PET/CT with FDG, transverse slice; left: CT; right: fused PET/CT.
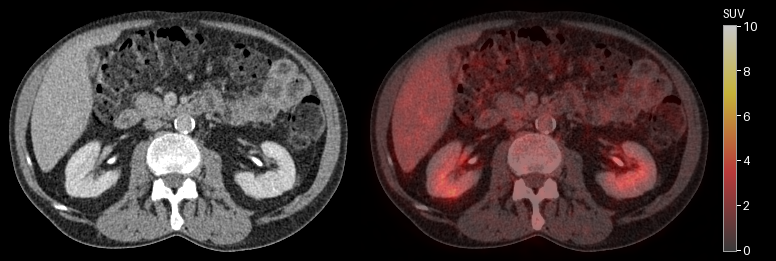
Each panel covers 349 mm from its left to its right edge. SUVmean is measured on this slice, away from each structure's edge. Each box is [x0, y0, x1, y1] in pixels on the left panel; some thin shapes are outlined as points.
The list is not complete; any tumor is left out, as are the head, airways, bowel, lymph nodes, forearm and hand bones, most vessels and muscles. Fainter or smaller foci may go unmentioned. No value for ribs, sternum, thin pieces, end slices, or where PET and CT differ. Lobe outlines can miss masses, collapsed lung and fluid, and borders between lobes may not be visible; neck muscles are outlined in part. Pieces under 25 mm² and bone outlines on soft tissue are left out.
Abdominal level.
The gallbladder is at [86, 50, 99, 73]. Left kidney [235, 140, 296, 198]: SUVmean about 2.3. Right kidney [66, 140, 119, 196]: SUVmean about 2.4. The liver is at [30, 33, 117, 170], SUVmean about 1.9. Pancreas, [135, 93, 163, 115], SUVmean about 1.3. Aorta [175, 114, 194, 132]: SUVmean about 1.6. Inferior vena cava at [144, 119, 162, 129]. Left deep back muscles [184, 196, 246, 241]: SUVmean about 0.7. Right deep back muscles, [101, 200, 166, 238], SUVmean about 0.7. Left psoas [204, 150, 222, 186]: SUVmean about 0.7. Right psoas, [130, 144, 145, 186], SUVmean about 1.0. Vertebrae (parts of two levels) [147, 134, 200, 175] and [152, 179, 163, 199] and [184, 179, 197, 196] and outline 163,187 169,188 173,196 183,187 191,194 177,200 177,213 182,217 179,229 173,229 170,224 172,202 165,196 158,198 158,193: SUVmean about 1.6. Right rib at [55, 204, 65, 209].
On PET there is increased uptake at [88, 190, 94, 194], in or next to the right kidney (peak SUV 4.3 in this picture).